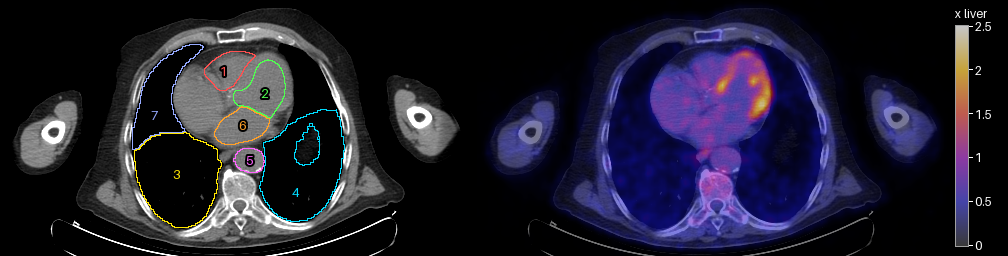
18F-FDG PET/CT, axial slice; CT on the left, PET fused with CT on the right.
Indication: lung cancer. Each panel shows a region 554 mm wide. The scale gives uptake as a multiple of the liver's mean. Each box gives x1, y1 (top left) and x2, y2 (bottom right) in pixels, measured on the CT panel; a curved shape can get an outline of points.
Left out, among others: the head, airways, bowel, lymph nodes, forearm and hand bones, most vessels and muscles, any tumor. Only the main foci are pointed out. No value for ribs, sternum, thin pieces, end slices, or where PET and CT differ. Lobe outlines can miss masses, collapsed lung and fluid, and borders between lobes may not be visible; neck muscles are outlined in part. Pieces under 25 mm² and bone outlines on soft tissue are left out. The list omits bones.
Thoracic level.
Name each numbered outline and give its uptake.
1: right ventricle, mean uptake 0.7 times the liver's
2: left ventricle, mean uptake 0.8 times the liver's
3: right lower lobe, mean uptake 0.4 times the liver's
4: left lower lobe, mean uptake 0.4 times the liver's
5: aorta, mean uptake 0.7 times the liver's
6: left atrium, mean uptake 0.7 times the liver's
7: right middle lobe, mean uptake 0.2 times the liver's
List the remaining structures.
Left upper lobe: x1=280 y1=44 x2=335 y2=123; mean uptake 0.2 times the liver's
Myocardium: outline 264,53 273,53 284,59 293,80 292,100 287,109 273,121 270,119 283,101 286,89 285,76 277,62 268,58 260,61 249,83 241,89 234,89 248,64; peak uptake 2.3 times the liver's mean
Right atrium: x1=173 y1=72 x2=222 y2=131; mean uptake 0.7 times the liver's
Left deep back muscles: x1=245 y1=221 x2=274 y2=235; mean uptake 0.4 times the liver's
Right deep back muscles: x1=208 y1=223 x2=236 y2=236; mean uptake 0.5 times the liver's